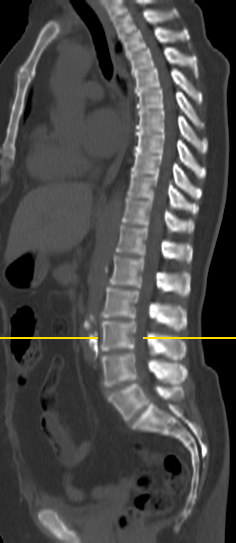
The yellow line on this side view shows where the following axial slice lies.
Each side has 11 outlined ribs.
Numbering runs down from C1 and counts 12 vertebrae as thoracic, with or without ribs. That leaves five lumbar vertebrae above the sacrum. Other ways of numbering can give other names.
Level: L3.
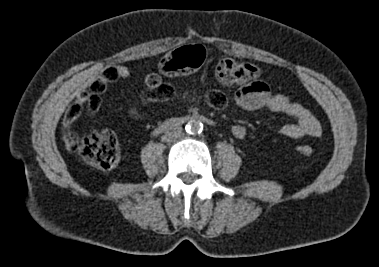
Axial CT, soft-tissue window.
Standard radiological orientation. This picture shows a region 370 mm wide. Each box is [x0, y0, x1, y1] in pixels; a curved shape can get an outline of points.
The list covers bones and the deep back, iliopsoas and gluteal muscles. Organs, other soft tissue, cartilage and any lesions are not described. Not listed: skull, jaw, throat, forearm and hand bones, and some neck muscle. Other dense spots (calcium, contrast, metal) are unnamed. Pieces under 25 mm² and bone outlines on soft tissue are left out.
Anatomy:
- L3: outline 184,140 205,144 212,179 232,192 215,189 209,197 196,185 189,195 188,217 182,189 172,189 171,183 166,189 163,185 156,185 169,174 170,149
- Left paraspinal muscles: [193, 195, 255, 234]
- Right paraspinal muscles: [122, 194, 183, 231]
- Left psoas muscle: [215, 143, 238, 179]
- Right psoas muscle: [141, 143, 165, 174]